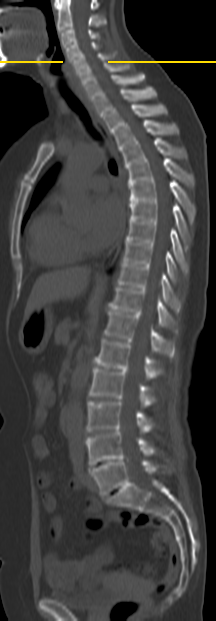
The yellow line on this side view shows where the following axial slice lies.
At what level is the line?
Level: C5.
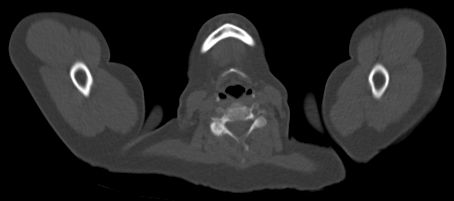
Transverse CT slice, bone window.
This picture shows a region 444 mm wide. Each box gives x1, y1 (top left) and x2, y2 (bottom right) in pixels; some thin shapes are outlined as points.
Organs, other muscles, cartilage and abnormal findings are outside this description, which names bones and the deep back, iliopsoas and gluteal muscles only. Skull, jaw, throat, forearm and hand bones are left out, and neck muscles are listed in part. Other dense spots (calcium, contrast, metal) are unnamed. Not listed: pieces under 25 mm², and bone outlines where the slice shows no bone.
[{"structure": "C5 vertebra", "location": "x1=210 y1=103 x2=257 y2=134 and x1=250 y1=124 x2=260 y2=128"}, {"structure": "part of C6", "location": "x1=253 y1=118 x2=265 y2=127 and x1=221 y1=126 x2=235 y2=139"}, {"structure": "left humerus", "location": "x1=368 y1=63 x2=388 y2=100"}, {"structure": "right humerus", "location": "x1=70 y1=60 x2=93 y2=97"}, {"structure": "left deep back muscles (part)", "location": "x1=249 y1=140 x2=265 y2=157"}, {"structure": "right deep back muscles (part)", "location": "x1=207 y1=143 x2=229 y2=157"}]